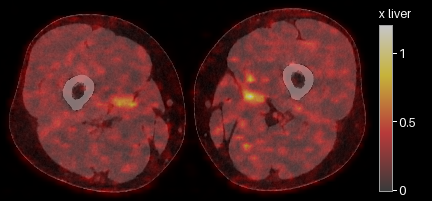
FDG PET/CT, axial view; fused image.
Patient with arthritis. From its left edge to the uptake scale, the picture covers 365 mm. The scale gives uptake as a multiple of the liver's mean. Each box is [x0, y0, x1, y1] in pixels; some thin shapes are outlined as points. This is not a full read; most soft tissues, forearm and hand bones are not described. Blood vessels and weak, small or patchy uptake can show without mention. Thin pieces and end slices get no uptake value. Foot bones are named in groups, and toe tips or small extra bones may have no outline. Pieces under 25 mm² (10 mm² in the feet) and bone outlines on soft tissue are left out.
The slice passes through the thighs.
Left femur [282, 62, 314, 99]: about 0.1 x liver. Right femur [63, 73, 94, 109]: about 0.1 x liver.